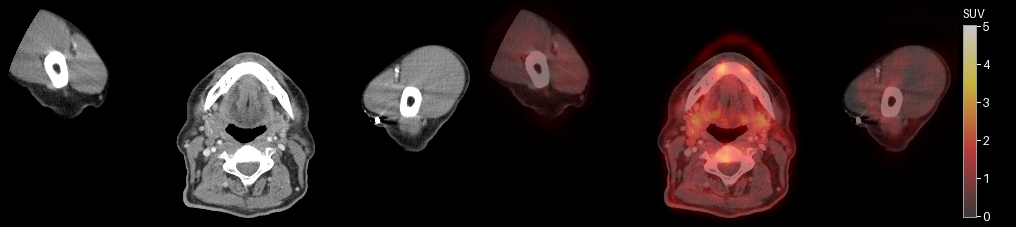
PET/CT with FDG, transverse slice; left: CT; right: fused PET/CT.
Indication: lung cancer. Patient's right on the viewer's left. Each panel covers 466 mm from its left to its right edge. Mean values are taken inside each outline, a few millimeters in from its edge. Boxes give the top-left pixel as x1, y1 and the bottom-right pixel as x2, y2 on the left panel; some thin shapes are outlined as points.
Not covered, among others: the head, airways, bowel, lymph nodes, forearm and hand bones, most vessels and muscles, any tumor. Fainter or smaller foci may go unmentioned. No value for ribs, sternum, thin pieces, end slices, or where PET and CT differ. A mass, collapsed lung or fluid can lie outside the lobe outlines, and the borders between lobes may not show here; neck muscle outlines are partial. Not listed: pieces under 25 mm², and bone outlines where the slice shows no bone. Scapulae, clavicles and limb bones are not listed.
Level of the middle cervical spine.
Cervical vertebra x1=220 y1=145 x2=273 y2=184: SUVmean 2.0.